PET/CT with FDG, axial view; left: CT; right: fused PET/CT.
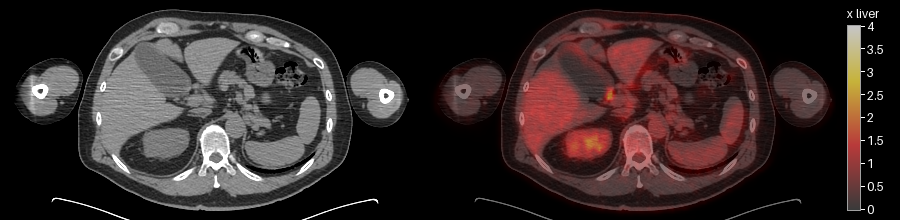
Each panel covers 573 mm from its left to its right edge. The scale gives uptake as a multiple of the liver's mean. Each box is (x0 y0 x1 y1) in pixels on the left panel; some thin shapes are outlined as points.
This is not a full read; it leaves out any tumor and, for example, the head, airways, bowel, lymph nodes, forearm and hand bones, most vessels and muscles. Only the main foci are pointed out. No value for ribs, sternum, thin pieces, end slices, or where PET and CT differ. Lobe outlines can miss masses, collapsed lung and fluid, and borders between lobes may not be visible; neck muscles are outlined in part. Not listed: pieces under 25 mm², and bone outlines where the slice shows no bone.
Lower chest and upper abdomen.
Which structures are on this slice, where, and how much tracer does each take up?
| Structure | Location | Uptake |
|---|---|---|
| right adrenal gland | (189 114 205 119) | - |
| gallbladder | (135 44 186 95) | mean uptake 0.3 times the liver's |
| right kidney | (144 130 187 156) | mean uptake 1.5 times the liver's |
| liver | (101 52 185 155) and (149 39 239 90) | mean uptake on this slice 1.0 times the whole liver's mean |
| left lower lobe | outline 312,153 305,162 279,171 278,173 263,173 262,171 254,170 247,166 249,165 268,170 280,169 297,164 | - |
| pancreas | (220 73 252 96) | mean uptake 0.6 times the liver's |
| spleen | (245 98 319 165) | mean uptake 0.7 times the liver's |
| stomach | (240 48 275 106) | mean uptake 0.3 times the liver's |
| aorta | (224 119 244 138) | mean uptake 0.9 times the liver's |
| inferior vena cava | (191 108 210 115) | - |
| portal and splenic vein | (186 96 201 104) | - |
| left deep back muscles | (220 170 264 193) | mean uptake 0.3 times the liver's |
| right deep back muscles | (167 171 212 192) | mean uptake 0.3 times the liver's |
| left humerus | (379 88 393 103) | mean uptake 0.2 times the liver's |
| right humerus | (32 84 48 98) | mean uptake 0.3 times the liver's |
| vertebrae (parts of two levels) | (199 125 234 175) and (214 176 218 187) | mean uptake 1.0 times the liver's |
| right ribs | (110 51 114 59) and (100 81 105 90) and (97 112 100 123) and (112 155 128 172) and (174 169 192 179) | - |
| left ribs | (314 58 323 67) and (326 90 331 100) and (327 119 331 131) and (297 159 313 174) and (237 164 262 180) | - |
On PET there is increased uptake at (163 139 169 147), in or next to the right kidney (peak uptake 2.3 times the liver's mean).
There is a focus of increased uptake in the lower chest or upper abdomen, right of the midline, next to the portal and splenic vein (peak uptake 2.4 times the liver's mean), at (184 93 188 98).